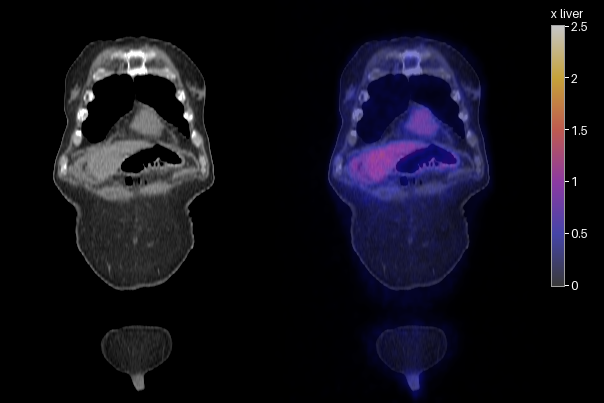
18F-FDG PET/CT, coronal view; left: CT; right: fused PET/CT.
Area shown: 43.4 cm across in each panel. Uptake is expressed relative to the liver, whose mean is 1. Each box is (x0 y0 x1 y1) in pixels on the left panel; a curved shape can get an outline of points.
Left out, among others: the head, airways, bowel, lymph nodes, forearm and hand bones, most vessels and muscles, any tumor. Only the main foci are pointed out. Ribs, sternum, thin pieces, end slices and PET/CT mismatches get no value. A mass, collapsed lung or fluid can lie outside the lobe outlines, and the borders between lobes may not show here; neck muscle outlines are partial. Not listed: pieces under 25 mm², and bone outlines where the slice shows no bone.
The plane lies in the front part of the trunk.
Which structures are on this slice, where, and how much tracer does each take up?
The liver is at (74 141 150 180), mean uptake on this slice 0.9 times the whole liver's mean. Right middle lobe (82 100 130 140): mean uptake 0.2 times the liver's. Left upper lobe: (134 75 189 136). Right upper lobe: (87 75 133 111). The stomach is at (119 147 183 174), mean uptake 0.5 times the liver's. The right ventricle is at (131 109 162 136), mean uptake 0.8 times the liver's. Sternum: (127 50 145 77). Right ribs at (84 94 91 99) and (78 109 85 118). The left rib is at (179 91 184 99).